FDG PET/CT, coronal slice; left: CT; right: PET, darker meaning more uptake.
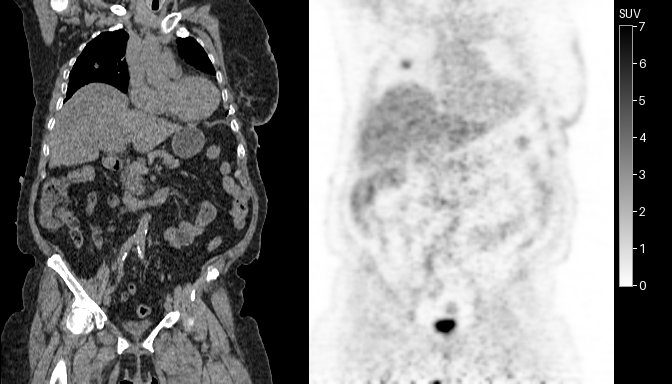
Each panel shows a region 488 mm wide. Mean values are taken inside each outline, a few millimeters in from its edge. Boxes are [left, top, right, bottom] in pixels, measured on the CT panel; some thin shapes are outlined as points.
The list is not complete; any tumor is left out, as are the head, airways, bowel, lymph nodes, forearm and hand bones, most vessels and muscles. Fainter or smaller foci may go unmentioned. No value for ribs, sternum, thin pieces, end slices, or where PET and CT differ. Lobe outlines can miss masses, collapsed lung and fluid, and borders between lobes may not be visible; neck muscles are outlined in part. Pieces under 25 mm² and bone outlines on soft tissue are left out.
The plane lies in the middle of the trunk.
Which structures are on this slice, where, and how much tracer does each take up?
[{"structure": "urinary bladder", "location": "[122, 320, 150, 332]", "uptake": "peak above SUV 7, the top of the scale"}, {"structure": "liver", "location": "[49, 82, 181, 168]", "uptake": "SUVmean 2.7"}, {"structure": "right lower lobe", "location": "[65, 81, 84, 100]"}, {"structure": "right middle lobe", "location": "[70, 69, 128, 93]", "uptake": "SUVmean 0.7"}, {"structure": "left upper lobe", "location": "[176, 37, 214, 74]", "uptake": "SUVmean 0.6"}, {"structure": "right upper lobe", "location": "[73, 30, 128, 72]", "uptake": "SUVmean 0.6"}, {"structure": "pancreas", "location": "[121, 157, 144, 194] and [148, 150, 179, 168]", "uptake": "SUVmean 1.4"}, {"structure": "stomach", "location": "[171, 124, 205, 158]", "uptake": "SUVmean 0.7"}, {"structure": "left thyroid lobe", "location": "[152, 13, 156, 20]"}, {"structure": "right thyroid lobe", "location": "[137, 0, 151, 21]", "uptake": "SUVmean 1.2"}, {"structure": "myocardium", "location": "[163, 77, 219, 117]", "uptake": "SUVmean 1.7"}, {"structure": "right atrium", "location": "[131, 79, 159, 111]", "uptake": "SUVmean 1.9"}, {"structure": "left ventricle", "location": "[183, 82, 214, 108] and [164, 86, 172, 95]", "uptake": "SUVmean 1.8"}, {"structure": "right ventricle", "location": "[159, 97, 184, 117]", "uptake": "SUVmean 2.0"}, {"structure": "aorta", "location": "[140, 37, 167, 91] and [136, 214, 148, 235]", "uptake": "SUVmean 1.9"}, {"structure": "left common iliac artery", "location": "[137, 236, 144, 257]", "uptake": "SUVmean 1.4"}, {"structure": "left iliac artery", "location": "[166, 296, 172, 301]"}, {"structure": "right iliac artery", "location": "outline 133,234 139,237 135,243 130,245 128,252 123,257 120,276 117,280 119,274 119,251 127,238 130,238 and [105, 287, 114, 293]", "uptake": "SUVmean 1.8"}, {"structure": "left external iliac or femoral vein", "location": "[164, 300, 170, 310]"}, {"structure": "right iliac vein", "location": "[103, 294, 109, 304]"}, {"structure": "portal and splenic vein", "location": "[112, 144, 126, 153] and [138, 165, 148, 173] and [154, 165, 160, 169]"}, {"structure": "main pulmonary artery", "location": "[157, 52, 181, 78]", "uptake": "SUVmean 1.9"}, {"structure": "right gluteus medius", "location": "[38, 277, 57, 314]", "uptake": "SUVmean 0.9"}, {"structure": "right gluteus minimus", "location": "[54, 273, 69, 316]", "uptake": "SUVmean 0.8"}, {"structure": "left iliopsoas", "location": "[173, 272, 207, 340]", "uptake": "SUVmean 1.0"}, {"structure": "right iliopsoas", "location": "[70, 266, 108, 302] and [66, 337, 76, 347]", "uptake": "SUVmean 0.9"}, {"structure": "left hip bone", "location": "outline 171,311 177,311 177,319 170,327 159,328 152,339 152,351 149,351 143,347 143,341 159,325 162,318", "uptake": "SUVmean 1.4"}, {"structure": "left ilium", "location": "[207, 268, 217, 280] and [192, 292, 193, 299]"}, {"structure": "right ilium and acetabulum", "location": "outline 52,255 58,255 64,267 67,268 67,271 79,286 83,288 87,297 105,315 106,321 100,329 96,327 94,316 87,312 74,310 72,303 75,301 75,296 72,290 63,280 63,277 48,265 48,260", "uptake": "SUVmean 1.3"}, {"structure": "right pubic bone", "location": "[117, 337, 128, 353]"}, {"structure": "left clavicle", "location": "[161, 13, 180, 33]", "uptake": "SUVmean 1.4"}, {"structure": "right clavicle", "location": "[111, 4, 125, 16]", "uptake": "SUVmean 0.9"}, {"structure": "left femur", "location": "[188, 318, 192, 325]"}, {"structure": "right femur", "location": "[66, 307, 92, 332] and [49, 360, 65, 383]", "uptake": "SUVmean 1.0"}, {"structure": "right humerus", "location": "[51, 0, 67, 10]", "uptake": "SUVmean 1.3"}, {"structure": "right ribs", "location": "[109, 24, 121, 31] and [92, 32, 98, 36] and [80, 43, 84, 50] and [70, 58, 75, 65] and [63, 71, 69, 78] and [62, 84, 65, 93] and [56, 99, 62, 110] and [48, 118, 53, 128] and [43, 144, 48, 154]"}, {"structure": "left ribs", "location": "[176, 28, 187, 36] and [196, 39, 203, 46] and [208, 54, 213, 63] and [216, 73, 220, 81] and [223, 90, 226, 100] and [229, 107, 233, 113] and [231, 120, 236, 130] and [237, 144, 243, 156]"}]
There is a focus of increased uptake in the region below the hip bones, near the midline (peak above SUV 7, the top of the scale), at [124, 380, 130, 383]. Focal uptake in the right lung field, in or next to the right middle lobe, at [95, 64, 98, 66]: peak SUV 3.9 in this picture.